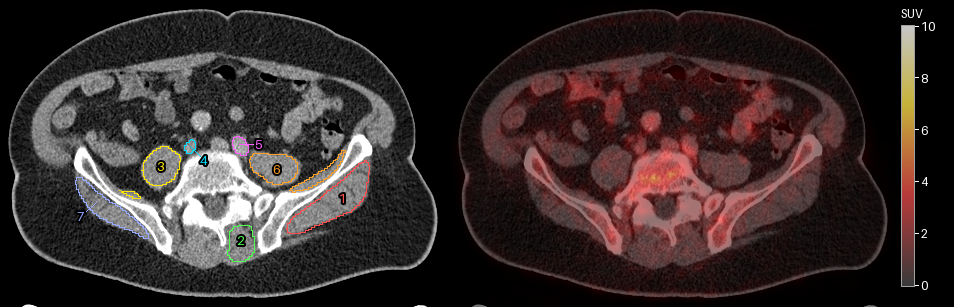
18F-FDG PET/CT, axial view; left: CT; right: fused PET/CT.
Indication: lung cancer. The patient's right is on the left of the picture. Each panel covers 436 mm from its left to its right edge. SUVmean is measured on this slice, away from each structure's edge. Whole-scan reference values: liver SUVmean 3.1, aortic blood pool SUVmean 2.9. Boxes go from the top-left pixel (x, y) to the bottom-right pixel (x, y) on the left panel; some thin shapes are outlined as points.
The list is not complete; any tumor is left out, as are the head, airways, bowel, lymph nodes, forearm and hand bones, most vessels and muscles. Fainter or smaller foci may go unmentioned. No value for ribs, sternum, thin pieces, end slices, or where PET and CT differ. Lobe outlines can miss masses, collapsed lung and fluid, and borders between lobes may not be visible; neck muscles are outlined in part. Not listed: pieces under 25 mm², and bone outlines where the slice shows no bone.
The slice passes through the pelvis.
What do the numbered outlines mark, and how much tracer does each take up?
1: left gluteus medius, SUVmean 0.8
2: left deep back muscles, SUVmean 1.0
3: right psoas and iliacus, SUVmean 1.1
4: right common iliac vein
5: left iliac artery
6: left psoas and iliacus, SUVmean 1.0
7: right gluteus medius, SUVmean 0.8
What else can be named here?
Right iliac artery: (190, 111) to (209, 130); SUVmean 2.6, below the liver
Left iliac vein: (212, 137) to (229, 150)
Right deep back muscles: (176, 226) to (217, 264); SUVmean 1.0
Left gluteus maximus: (295, 236) to (312, 242)
Left ilium: outline (355, 134) (365, 136) (371, 145) (371, 153) (330, 182) (314, 198) (293, 210) (280, 230) (280, 246) (260, 253) (258, 231) (269, 219) (276, 197) (281, 193) (303, 193) (325, 182) (337, 172); SUVmean 2.1
Right ilium: outline (79, 146) (85, 146) (95, 170) (110, 190) (154, 208) (166, 232) (172, 236) (171, 253) (158, 249) (142, 222) (76, 170) (73, 160); SUVmean 2.0
Sacrum: (253, 194) to (272, 216) and (163, 205) to (171, 218) and (243, 202) to (251, 210)
Vertebra: (166, 153) to (260, 204) and outline (232, 205) (237, 206) (237, 207) (245, 214) (246, 218) (245, 219) (238, 219) (237, 221) (234, 222) (227, 222) (226, 224) (224, 224) (222, 226) (222, 232) (223, 235) (225, 236) (225, 244) (221, 244) (220, 236) (218, 235) (218, 233) (216, 232) (212, 227) (210, 227) (209, 225) (204, 225) (203, 224) (202, 225) (199, 224) (190, 224) (189, 222) (190, 216) (195, 212) (196, 208) (199, 208) (200, 213) (202, 214) (203, 221) (205, 222) (207, 225) (208, 225) (210, 222) (217, 222) (219, 223) (220, 225) (221, 223) (223, 222) (223, 220) (226, 218) (227, 214) (230, 212) (230, 206); SUVmean 3.2